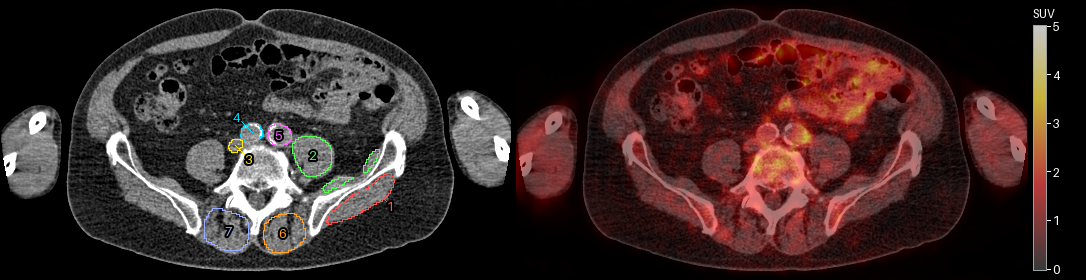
18F-FDG PET/CT, transverse slice; left: CT; right: fused PET/CT.
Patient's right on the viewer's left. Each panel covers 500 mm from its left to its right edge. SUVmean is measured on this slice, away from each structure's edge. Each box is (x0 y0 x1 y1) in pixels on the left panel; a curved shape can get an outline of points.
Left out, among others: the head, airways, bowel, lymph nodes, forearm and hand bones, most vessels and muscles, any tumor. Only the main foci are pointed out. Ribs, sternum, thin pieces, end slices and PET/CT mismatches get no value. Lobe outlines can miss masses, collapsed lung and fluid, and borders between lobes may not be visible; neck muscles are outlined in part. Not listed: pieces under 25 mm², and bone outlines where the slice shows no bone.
The slice passes through the pelvis.
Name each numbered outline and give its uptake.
1: left gluteus medius, SUVmean 0.6
2: left psoas and iliacus, SUVmean 0.9
3: right common iliac vein
4: right common iliac artery, SUVmean 1.6
5: left common iliac artery, SUVmean 2.0
6: left deep back muscles, SUVmean 1.0
7: right deep back muscles, SUVmean 0.9
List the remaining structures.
Left common iliac vein: (246 142 262 145)
Right gluteus medius: outline 115,166 170,203 179,213 180,224 172,224 127,198 115,181 112,173; SUVmean 0.8
Right psoas: (188 140 223 179); SUVmean 0.8
Right iliacus: (155 177 183 192)
Left ilium: outline 391,129 404,140 402,173 397,175 389,170 346,195 328,211 317,233 311,236 308,222 314,200 364,179 377,164 386,133; SUVmean 1.2
Right ilium: outline 115,131 125,133 131,158 143,174 196,203 200,219 196,235 188,232 188,225 170,199 149,187 120,162 114,164 106,145; SUVmean 1.3
Vertebra: (215 148 300 233); SUVmean 2.1